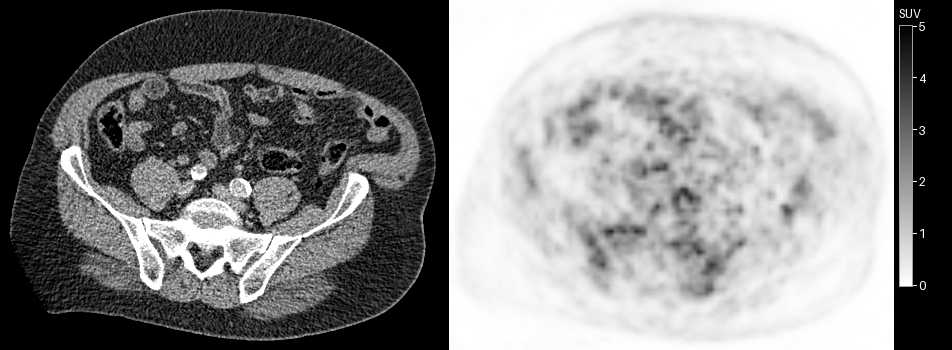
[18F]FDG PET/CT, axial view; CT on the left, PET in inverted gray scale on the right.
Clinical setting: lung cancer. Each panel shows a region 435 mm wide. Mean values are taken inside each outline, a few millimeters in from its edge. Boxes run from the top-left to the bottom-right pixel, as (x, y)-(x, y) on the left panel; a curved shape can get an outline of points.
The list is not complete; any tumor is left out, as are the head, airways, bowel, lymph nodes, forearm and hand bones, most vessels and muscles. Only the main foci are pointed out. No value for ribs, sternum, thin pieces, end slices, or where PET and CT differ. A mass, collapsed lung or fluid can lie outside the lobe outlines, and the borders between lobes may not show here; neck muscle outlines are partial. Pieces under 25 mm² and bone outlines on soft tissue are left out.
Pelvis.
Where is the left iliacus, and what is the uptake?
Outline (341, 178) (345, 178) (345, 191) (331, 216) (289, 233) (279, 231) (282, 221) (294, 217) (310, 204) (323, 203); SUVmean 0.8.
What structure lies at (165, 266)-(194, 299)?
Right deep back muscles, SUVmean 0.7.
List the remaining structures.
Right gluteus maximus: (79, 254)-(137, 291); SUVmean 0.5
Left gluteus maximus: (258, 277)-(331, 313); SUVmean 0.6
Sacrum: (144, 218)-(271, 280); SUVmean 2.3
Left gluteus medius: (276, 201)-(371, 280); SUVmean 0.7
Left psoas: (255, 178)-(298, 220); SUVmean 1.1
Right iliac artery: (190, 164)-(206, 179)
Left iliac vein: (215, 184)-(248, 213); SUVmean 2.5
Right gluteus medius: (56, 174)-(134, 262); SUVmean 0.8
Left iliac artery: (230, 178)-(251, 197); SUVmean 2.1
Left ilium: outline (350, 172) (362, 175) (368, 183) (362, 202) (342, 219) (302, 237) (275, 267) (261, 294) (248, 302) (241, 302) (239, 281) (266, 253) (273, 237) (292, 237) (331, 217) (343, 199); SUVmean 2.2
Left deep back muscles: (204, 277)-(235, 306); SUVmean 0.9
Right iliopsoas: (95, 158)-(177, 214); SUVmean 1.1
Right iliac vein: (176, 181)-(192, 197)
Vertebra: (189, 198)-(235, 219)
Right ilium: outline (73, 144) (80, 147) (84, 174) (98, 193) (122, 214) (140, 218) (144, 233) (163, 263) (163, 276) (157, 290) (142, 280) (138, 255) (121, 221) (62, 168) (62, 152); SUVmean 2.0